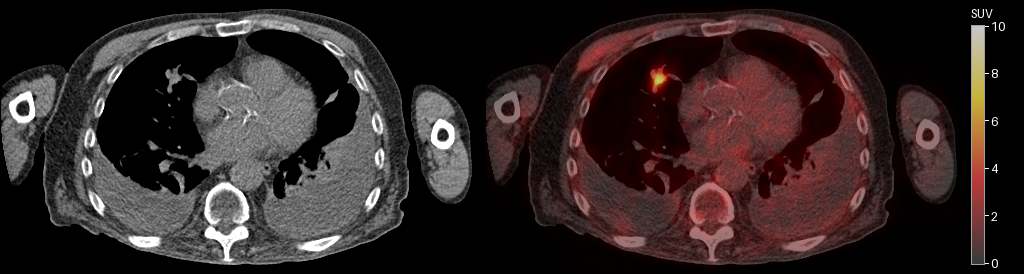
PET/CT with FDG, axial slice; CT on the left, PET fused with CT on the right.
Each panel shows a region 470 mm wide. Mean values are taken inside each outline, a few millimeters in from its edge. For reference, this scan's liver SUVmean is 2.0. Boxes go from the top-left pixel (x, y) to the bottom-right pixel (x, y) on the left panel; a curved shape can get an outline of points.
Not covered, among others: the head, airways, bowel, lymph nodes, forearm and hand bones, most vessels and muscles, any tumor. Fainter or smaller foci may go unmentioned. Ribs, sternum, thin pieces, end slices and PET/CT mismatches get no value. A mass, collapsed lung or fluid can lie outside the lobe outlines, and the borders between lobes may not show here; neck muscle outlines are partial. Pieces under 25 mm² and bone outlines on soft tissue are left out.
Thoracic level.
| Structure | Location | Uptake |
|---|---|---|
| left lower lobe | (280, 159) to (299, 182) and (292, 148) to (315, 167) and (274, 173) to (283, 197) | - |
| right lower lobe | (100, 124) to (202, 188) and outline (178, 160) (185, 163) (186, 169) (198, 167) (202, 171) (207, 171) (207, 174) (193, 186) (191, 183) (185, 190) (187, 179) (185, 175) (180, 170) (171, 167) and (160, 174) to (178, 192) | SUVmean about 0.6, well below the liver |
| right middle lobe | (97, 69) to (203, 142) | SUVmean about 0.6, well below the liver |
| left upper lobe | outline (263, 30) (296, 33) (322, 46) (337, 60) (346, 75) (345, 82) (357, 93) (351, 127) (318, 147) (315, 157) (313, 149) (303, 147) (319, 133) (322, 109) (336, 99) (341, 85) (332, 91) (329, 88) (322, 101) (313, 81) (299, 69) (276, 55) (249, 45) (249, 36) | SUVmean about 0.6, well below the liver |
| right upper lobe | (126, 36) to (236, 75) | SUVmean about 0.5, well below the liver |
| myocardium | (261, 84) to (317, 145) | SUVmean about 1.5, below the liver |
| left atrium | (209, 118) to (276, 160) | SUVmean about 1.6, below the liver |
| right atrium | (194, 78) to (219, 120) | SUVmean about 1.3, below the liver |
| left ventricle | (257, 104) to (291, 135) | - |
| right ventricle | (246, 58) to (290, 94) | SUVmean about 1.7, similar to the liver |
| aorta | (231, 163) to (263, 189) and (220, 81) to (247, 111) | SUVmean about 1.6, below the liver |
| left deep back muscles | (234, 243) to (276, 262) | SUVmean about 1.0 |
| right deep back muscles | (177, 241) to (220, 260) | SUVmean about 0.8 |
| left humerus | (431, 119) to (454, 148) | SUVmean about 1.0 |
| right humerus | (9, 91) to (34, 122) | SUVmean about 0.6 |
| sternum | (216, 20) to (250, 35) | - |
| vertebra | (204, 183) to (248, 223) and outline (211, 227) (221, 235) (230, 235) (237, 227) (247, 230) (247, 237) (234, 240) (230, 244) (230, 260) (224, 259) (224, 247) (219, 240) (204, 235) | SUVmean about 2.0 |
| right ribs | (107, 67) to (122, 82) and (95, 98) to (103, 115) and (84, 129) to (94, 148) and (83, 158) to (91, 175) and (89, 193) to (103, 215) and (129, 236) to (159, 246) | - |
| left ribs | (324, 43) to (344, 55) and (355, 70) to (367, 91) and (372, 113) to (382, 134) and (375, 149) to (382, 168) and (365, 189) to (379, 209) and (298, 236) to (339, 249) | - |
A focus of increased uptake lies in the right lung field, in or next to the right middle lobe, at (165, 68) to (183, 90); peak SUV 8.7 in this picture. A focus of increased uptake lies in the chest, right of the midline, at (109, 48) to (117, 56); peak SUV 3.3 in this picture.